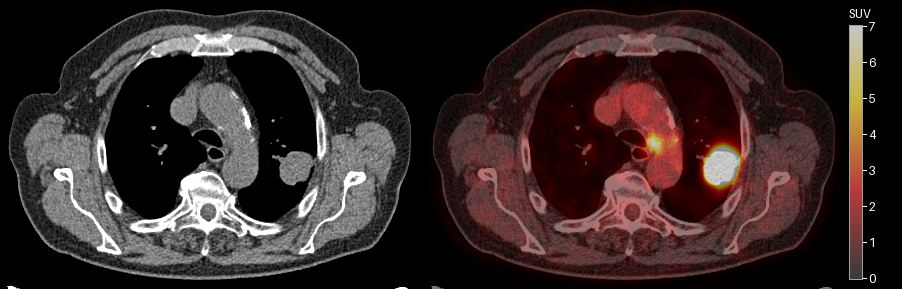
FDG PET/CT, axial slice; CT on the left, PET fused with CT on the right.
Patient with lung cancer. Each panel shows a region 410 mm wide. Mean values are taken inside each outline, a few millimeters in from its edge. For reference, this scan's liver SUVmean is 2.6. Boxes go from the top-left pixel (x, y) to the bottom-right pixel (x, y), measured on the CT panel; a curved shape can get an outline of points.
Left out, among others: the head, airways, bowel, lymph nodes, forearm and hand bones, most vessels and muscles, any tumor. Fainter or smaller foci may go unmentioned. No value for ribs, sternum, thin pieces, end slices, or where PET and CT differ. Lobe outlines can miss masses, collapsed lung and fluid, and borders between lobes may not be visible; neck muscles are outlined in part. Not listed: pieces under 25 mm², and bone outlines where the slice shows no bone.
The slice passes through the chest.
On this slice:
- Left lower lobe: (238, 182) to (303, 220); SUVmean 0.8, well below the liver
- Right lower lobe: (149, 207) to (169, 218)
- Left upper lobe: (230, 53) to (316, 187); SUVmean 0.6, well below the liver
- Right upper lobe: (106, 57) to (205, 217); SUVmean 0.6, well below the liver
- Aorta: (200, 84) to (259, 187); SUVmean 2.1 away from the focus, below the liver
- Left deep back muscles: (212, 231) to (248, 255); SUVmean 0.8
- Right deep back muscles: (164, 230) to (200, 253); SUVmean 0.7
- Left scapula: outline (351, 171) (362, 172) (364, 180) (347, 189) (343, 211) (318, 227) (312, 240) (313, 251) (301, 253) (300, 250) (316, 227) (340, 210) (344, 180); SUVmean 0.9
- Right scapula: outline (59, 168) (71, 171) (75, 201) (93, 216) (118, 247) (119, 253) (98, 249) (102, 242) (101, 233) (94, 221) (74, 205) (70, 184) (54, 175); SUVmean 1.0
- Sternum: (193, 34) to (232, 55)
- Vertebrae (parts of two levels): (188, 171) to (229, 196) and outline (197, 187) (200, 197) (217, 199) (223, 204) (225, 200) (223, 213) (242, 225) (246, 232) (238, 235) (226, 227) (213, 227) (206, 232) (194, 226) (173, 232) (173, 224) (192, 212) and (203, 239) to (208, 253); SUVmean 1.3
- Right ribs: (136, 53) to (147, 66) and (98, 139) to (106, 172) and (106, 193) to (122, 213) and outline (183, 196) (188, 197) (190, 207) (168, 227) (149, 231) (133, 229) (132, 225) (136, 222) (167, 216) (180, 205)
- Left ribs: (317, 111) to (325, 160) and (298, 188) to (316, 217) and outline (232, 196) (233, 205) (239, 212) (258, 222) (274, 224) (277, 230) (257, 235) (251, 233) (228, 214) (226, 204)
There is a focus of increased uptake in the left lung field, in or next to the left upper lobe (peak above SUV 7, the top of the scale), at (278, 143) to (317, 189). Focal uptake at the edge of the aorta, at (222, 134) to (237, 152): peak above SUV 7, the top of the scale.